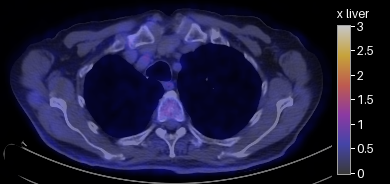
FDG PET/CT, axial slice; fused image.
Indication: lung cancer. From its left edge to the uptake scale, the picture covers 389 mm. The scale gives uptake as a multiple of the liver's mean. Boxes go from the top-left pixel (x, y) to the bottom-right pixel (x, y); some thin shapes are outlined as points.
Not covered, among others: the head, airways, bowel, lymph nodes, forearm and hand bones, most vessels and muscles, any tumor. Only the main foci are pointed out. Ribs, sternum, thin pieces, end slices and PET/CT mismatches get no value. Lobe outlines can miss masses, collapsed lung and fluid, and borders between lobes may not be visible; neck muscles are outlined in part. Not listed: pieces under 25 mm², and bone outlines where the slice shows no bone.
Thoracic level.
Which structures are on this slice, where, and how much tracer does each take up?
Anatomy and uptake:
Lower lobe of the left lung: (195, 124) to (233, 137)
Upper lobe of the left lung: (177, 45) to (260, 131); about 0.2 x liver
Upper lobe of the right lung: (85, 56) to (162, 136); about 0.2 x liver
Left lobe of the thyroid: (163, 42) to (174, 51)
Right lobe of the thyroid: (158, 44) to (163, 51)
Left paraspinal muscles: (175, 138) to (196, 154); about 0.4 x liver
Right paraspinal muscles: (144, 138) to (167, 155); about 0.4 x liver
Left clavicle: (184, 23) to (207, 41); about 0.3 x liver
Right clavicle: (125, 25) to (154, 46); about 0.4 x liver
Left scapula: outline (288, 95) (291, 96) (292, 103) (280, 112) (273, 128) (252, 145) (245, 155) (220, 155) (226, 150) (237, 152) (243, 149) (267, 131) (276, 119) (277, 102)
Right scapula: outline (51, 92) (64, 100) (69, 123) (90, 143) (112, 154) (118, 152) (122, 157) (109, 158) (103, 155) (71, 128) (63, 112) (50, 104)
Sternum: (178, 21) to (186, 30)
Vertebrae (parts of two levels): (157, 93) to (184, 122) and (177, 128) to (184, 132) and (156, 129) to (165, 132) and outline (156, 132) (166, 134) (184, 132) (173, 144) (173, 156) (170, 156) (168, 144) and (191, 139) to (200, 145); about 0.7 x liver
Right ribs: (107, 44) to (121, 52) and (80, 65) to (91, 77) and (79, 96) to (84, 106) and (89, 122) to (97, 132) and outline (153, 125) (154, 127) (144, 137) (142, 142) (123, 145) (118, 143) (121, 139) (126, 137) (141, 134)
Left ribs: (211, 31) to (228, 46) and (244, 54) to (257, 68) and (262, 82) to (266, 94) and (250, 110) to (262, 125) and (188, 124) to (200, 140) and (209, 137) to (240, 145)